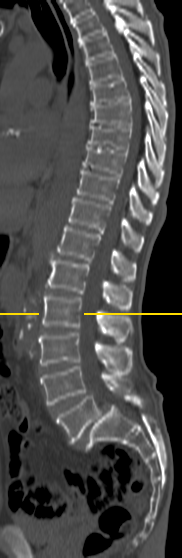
Sagittal CT along the spine; the yellow line, broken over the vertebra, marks the level of the next picture.
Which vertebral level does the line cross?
The line crosses the L2 vertebral body.
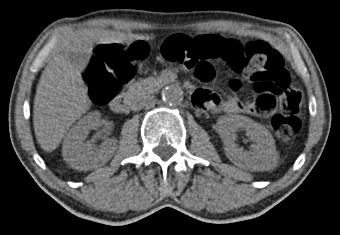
Transverse CT slice, soft-tissue window.
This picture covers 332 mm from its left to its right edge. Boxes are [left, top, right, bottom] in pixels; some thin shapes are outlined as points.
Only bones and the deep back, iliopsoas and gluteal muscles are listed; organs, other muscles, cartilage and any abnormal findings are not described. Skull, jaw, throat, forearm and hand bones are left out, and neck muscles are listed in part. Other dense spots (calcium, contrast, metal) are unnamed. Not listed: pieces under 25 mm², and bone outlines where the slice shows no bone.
| Structure | Location |
|---|---|
| L2 vertebra | outline 160,108 176,109 185,128 183,145 186,152 208,164 194,162 189,165 184,161 183,167 179,162 170,161 164,178 163,168 157,161 148,164 143,161 139,164 121,162 143,152 141,125 144,117 149,111 |
| left deep back muscles | [174, 168, 248, 209] |
| right deep back muscles | [84, 168, 160, 209] |
| left psoas | [189, 119, 216, 158] |
| right psoas | [118, 119, 137, 155] |
| right ribs | [24, 100, 28, 118] and [33, 154, 43, 167] and [67, 182, 82, 187] |
| left ribs | [309, 97, 316, 113] and [294, 154, 303, 168] and [253, 182, 268, 187] |